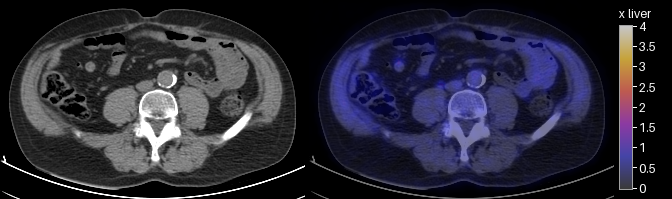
18F-FDG PET/CT, axial slice; left: CT; right: fused PET/CT.
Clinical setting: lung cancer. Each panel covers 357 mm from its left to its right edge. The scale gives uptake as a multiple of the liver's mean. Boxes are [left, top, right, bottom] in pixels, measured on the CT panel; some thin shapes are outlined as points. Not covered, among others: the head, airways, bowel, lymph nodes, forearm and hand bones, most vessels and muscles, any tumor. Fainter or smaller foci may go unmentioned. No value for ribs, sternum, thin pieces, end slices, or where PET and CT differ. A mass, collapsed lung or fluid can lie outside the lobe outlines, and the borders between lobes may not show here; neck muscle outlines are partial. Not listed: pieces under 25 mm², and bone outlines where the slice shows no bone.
Lower abdomen, at the iliac crests.
Aorta, [157, 71, 175, 86], mean uptake 0.8 times the liver's. The inferior vena cava is at [136, 81, 152, 90]. Left deep back muscles [162, 137, 208, 171]: mean uptake 0.3 times the liver's. Right deep back muscles, [106, 135, 149, 171], mean uptake 0.4 times the liver's. Left psoas [179, 87, 206, 126]: mean uptake 0.4 times the liver's. Right psoas [106, 88, 135, 123]: mean uptake 0.5 times the liver's. Left ilium at outline 247,113 250,113 247,123 235,135 223,139 224,134. The vertebra is at [139, 90, 176, 118] and outline 142,120 156,137 170,123 178,133 157,147 156,160 152,159 153,147 150,141 139,135, mean uptake 0.7 times the liver's.